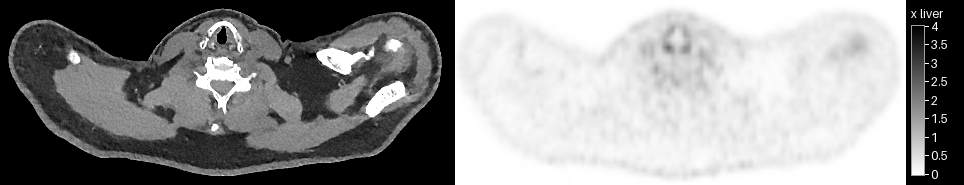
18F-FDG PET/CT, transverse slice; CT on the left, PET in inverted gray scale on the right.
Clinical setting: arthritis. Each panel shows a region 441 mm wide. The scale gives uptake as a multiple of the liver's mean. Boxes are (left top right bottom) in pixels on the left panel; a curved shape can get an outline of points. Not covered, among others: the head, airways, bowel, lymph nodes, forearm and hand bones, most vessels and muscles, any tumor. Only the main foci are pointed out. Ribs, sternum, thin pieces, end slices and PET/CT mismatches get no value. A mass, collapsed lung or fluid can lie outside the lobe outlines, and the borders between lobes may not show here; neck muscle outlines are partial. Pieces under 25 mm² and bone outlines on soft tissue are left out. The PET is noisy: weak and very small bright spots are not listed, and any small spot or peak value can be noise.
The slice passes through the middle of the neck.
Structures:
Left deep back muscles (part): (227 100 257 128); mean uptake 0.3 times the liver's
Right deep back muscles (part): (186 100 209 122); mean uptake 0.3 times the liver's
Left clavicle: (314 46 361 73); mean uptake 0.2 times the liver's
Right clavicle: (65 43 86 67)
Left scapula: (360 83 401 119) and (386 40 404 58); mean uptake 0.3 times the liver's
Cervical vertebrae (parts of two levels): outline 208,59 217,68 229,68 230,65 243,68 238,73 241,77 255,74 247,80 252,88 237,91 222,105 236,85 235,81 210,79 207,84 218,96 216,98 209,90 194,85 198,77 193,73 203,76 207,72 204,63 and (211 120 218 131); mean uptake 0.8 times the liver's
A focus of increased uptake lies in the middle of the neck, near the midline, in front of the spine, at (208 42 218 52); peak uptake 2.3 times the liver's mean.